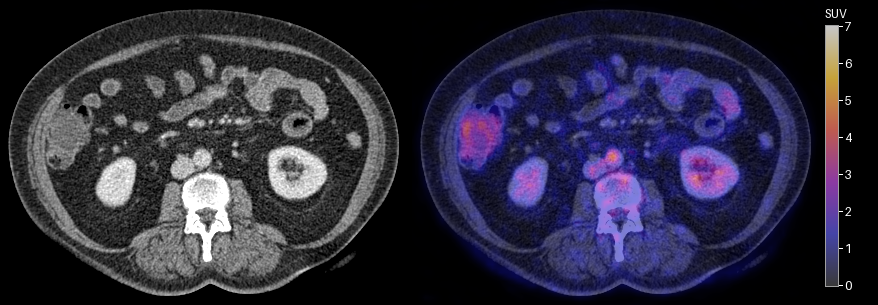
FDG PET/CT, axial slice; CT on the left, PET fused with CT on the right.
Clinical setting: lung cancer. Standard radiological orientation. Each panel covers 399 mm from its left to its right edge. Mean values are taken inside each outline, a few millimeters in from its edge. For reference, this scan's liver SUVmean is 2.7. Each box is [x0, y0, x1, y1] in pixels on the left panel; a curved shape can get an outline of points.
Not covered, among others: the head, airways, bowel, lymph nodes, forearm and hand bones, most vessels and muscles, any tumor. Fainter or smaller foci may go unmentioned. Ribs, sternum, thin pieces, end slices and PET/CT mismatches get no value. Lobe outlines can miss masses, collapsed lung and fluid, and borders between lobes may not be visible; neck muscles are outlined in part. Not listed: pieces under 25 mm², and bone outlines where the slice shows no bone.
Abdomen.
Anatomy and uptake:
- Left kidney: [268, 147, 325, 198]; SUVmean 2.3, similar to the liver
- Right kidney: [96, 158, 135, 206]; SUVmean 2.1, below the liver
- Aorta: [193, 148, 212, 167]; SUVmean 3.3, above the liver
- Inferior vena cava: [171, 156, 193, 178]; SUVmean 2.2, below the liver
- Left deep back muscles: [214, 225, 276, 272]; SUVmean 0.9
- Right deep back muscles: [139, 231, 198, 275]; SUVmean 0.9
- Left psoas: [229, 181, 250, 215]; SUVmean 1.1
- Right psoas: [162, 184, 179, 220]; SUVmean 0.9
- Vertebrae (parts of two levels): [181, 175, 231, 232] and outline 197,221 202,224 206,233 210,232 217,221 223,227 223,231 215,232 209,239 211,255 209,260 204,260 203,257 203,236 199,232 191,231; SUVmean 2.2